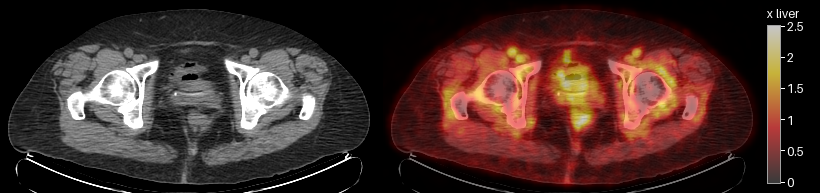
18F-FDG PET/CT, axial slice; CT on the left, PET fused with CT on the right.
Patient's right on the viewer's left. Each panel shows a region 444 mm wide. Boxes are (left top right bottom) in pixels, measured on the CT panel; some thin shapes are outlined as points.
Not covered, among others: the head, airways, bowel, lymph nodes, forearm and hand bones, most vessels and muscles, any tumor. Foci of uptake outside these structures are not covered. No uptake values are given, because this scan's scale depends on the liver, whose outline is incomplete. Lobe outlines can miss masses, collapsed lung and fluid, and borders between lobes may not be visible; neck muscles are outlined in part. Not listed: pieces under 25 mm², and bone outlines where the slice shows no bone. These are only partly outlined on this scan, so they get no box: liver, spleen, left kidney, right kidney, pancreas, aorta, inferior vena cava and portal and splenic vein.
Pelvic level.
[{"structure": "left femoral artery", "location": "(249 48 257 57)"}, {"structure": "right femoral artery", "location": "(125 48 132 56)"}, {"structure": "left femoral vein", "location": "(241 55 250 63)"}, {"structure": "right femoral vein", "location": "(132 55 142 62)"}, {"structure": "left gluteus maximus", "location": "(205 121 312 165)"}, {"structure": "right gluteus maximus", "location": "(62 118 171 162)"}, {"structure": "right gluteus medius", "location": "(63 87 68 95)"}, {"structure": "left iliopsoas muscle", "location": "(259 50 288 69)"}, {"structure": "right iliopsoas muscle", "location": "(96 49 125 65)"}, {"structure": "left acetabulum, superior pubic ramus and ischium", "location": "outline 226,61 258,70 244,87 266,110 249,129 241,126 240,81 229,71"}, {"structure": "right acetabulum, superior pubic ramus and ischium", "location": "outline 151,62 157,62 157,66 144,82 140,113 142,125 132,128 125,123 123,115 118,111 123,103 138,93 138,85 126,69"}, {"structure": "left femur", "location": "(247 72 289 109) and (300 96 314 119)"}, {"structure": "right femur", "location": "(68 70 135 119)"}]